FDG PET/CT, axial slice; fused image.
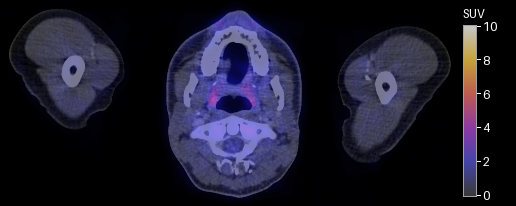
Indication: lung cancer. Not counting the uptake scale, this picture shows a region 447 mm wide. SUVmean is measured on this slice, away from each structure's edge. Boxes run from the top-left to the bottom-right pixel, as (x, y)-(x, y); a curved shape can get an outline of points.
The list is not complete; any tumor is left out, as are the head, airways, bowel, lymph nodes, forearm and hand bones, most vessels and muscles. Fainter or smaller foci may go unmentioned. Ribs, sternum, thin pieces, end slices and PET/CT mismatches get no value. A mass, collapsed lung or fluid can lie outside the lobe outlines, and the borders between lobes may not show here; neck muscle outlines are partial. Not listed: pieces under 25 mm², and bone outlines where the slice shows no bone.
Level of the upper cervical spine.
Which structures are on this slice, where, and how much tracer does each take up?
Left humerus (375, 71)-(396, 104): mean SUV 0.6. The right humerus is at (62, 55)-(84, 87), mean SUV 0.8. The cervical vertebrae (parts of two levels) are at (190, 117)-(275, 139) and (227, 123)-(237, 134) and (236, 145)-(254, 158) and (213, 149)-(225, 154), mean SUV 2.4.
There is a focus of increased uptake at the level of the upper neck, right of the midline, in front of the spine (SUV up to 4.2 here), at (208, 88)-(218, 105). A focus of increased uptake lies at the level of the upper neck, left of the midline, in front of the spine, at (242, 85)-(255, 106); SUV up to 3.6 here.